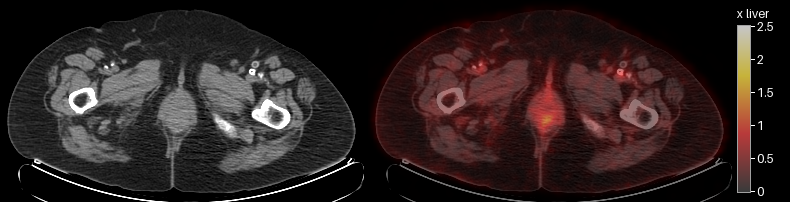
[18F]FDG PET/CT, transverse slice; CT on the left, PET fused with CT on the right.
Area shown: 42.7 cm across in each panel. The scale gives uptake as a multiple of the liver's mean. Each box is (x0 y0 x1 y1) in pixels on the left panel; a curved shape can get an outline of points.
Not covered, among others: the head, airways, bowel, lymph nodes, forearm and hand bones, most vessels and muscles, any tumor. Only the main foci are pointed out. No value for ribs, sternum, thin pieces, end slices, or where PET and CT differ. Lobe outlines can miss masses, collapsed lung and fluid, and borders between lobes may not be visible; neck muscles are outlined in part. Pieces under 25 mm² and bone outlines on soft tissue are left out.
The slice passes through the pelvis.
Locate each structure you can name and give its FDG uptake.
Anatomy and uptake:
Left gluteus maximus: (222 138 293 172); mean uptake 0.2 times the liver's
Right gluteus maximus: (63 127 124 160); mean uptake 0.2 times the liver's
Left ischium: (214 114 234 136)
Left femur: (252 99 290 128); mean uptake 0.2 times the liver's
Right femur: (68 87 98 113); mean uptake 0.3 times the liver's